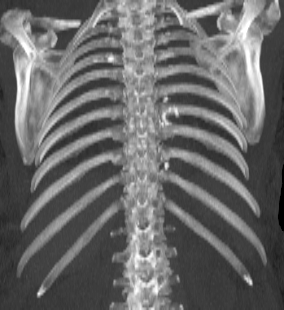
CT, coronal projection of the back half of the rib cage (maximum intensity).
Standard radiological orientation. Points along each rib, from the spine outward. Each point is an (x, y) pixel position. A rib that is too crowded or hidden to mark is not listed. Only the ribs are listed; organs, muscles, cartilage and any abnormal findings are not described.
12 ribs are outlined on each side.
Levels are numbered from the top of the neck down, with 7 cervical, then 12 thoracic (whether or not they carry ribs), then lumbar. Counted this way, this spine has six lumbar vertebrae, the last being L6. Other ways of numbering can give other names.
Right rib 1: (105, 5)
Right rib 2: (106, 16) (86, 21) (68, 45)
Left rib 2: (186, 11)
Right rib 3: (108, 29) (87, 34)
Left rib 3: (165, 22)
Right rib 4: (109, 41) (88, 46)
Left rib 4: (167, 37) (188, 35)
Right rib 5: (110, 57) (89, 60)
Left rib 5: (168, 52) (189, 51)
Right rib 6: (110, 72) (89, 75) (69, 88)
Left rib 6: (169, 70) (189, 68) (209, 79)
Right rib 7: (110, 91) (90, 95) (69, 106)
Left rib 7: (169, 88) (190, 87) (210, 94)
Right rib 8: (111, 111) (90, 116) (70, 127)
Left rib 8: (169, 108) (190, 109) (211, 117)
Right rib 9: (112, 132) (91, 138) (70, 150)
Left rib 9: (170, 129) (191, 131) (212, 141)
Right rib 10: (112, 155) (91, 163) (71, 176)
Left rib 10: (170, 152) (191, 157) (213, 169)
Right rib 11: (113, 180) (93, 193) (73, 209)
Left rib 11: (171, 176) (193, 189) (214, 203)
Right rib 12: (115, 206) (95, 226) (75, 249)
Left rib 12: (173, 206) (194, 224) (216, 242)